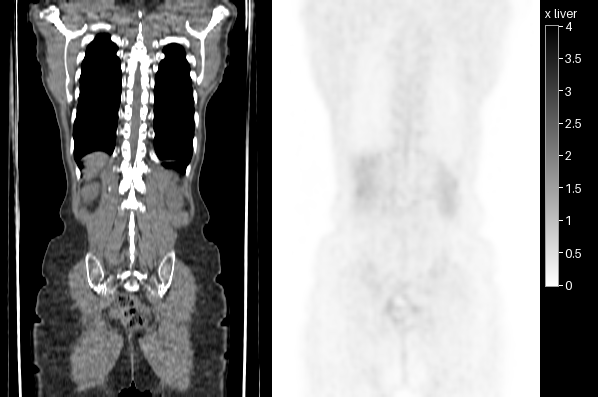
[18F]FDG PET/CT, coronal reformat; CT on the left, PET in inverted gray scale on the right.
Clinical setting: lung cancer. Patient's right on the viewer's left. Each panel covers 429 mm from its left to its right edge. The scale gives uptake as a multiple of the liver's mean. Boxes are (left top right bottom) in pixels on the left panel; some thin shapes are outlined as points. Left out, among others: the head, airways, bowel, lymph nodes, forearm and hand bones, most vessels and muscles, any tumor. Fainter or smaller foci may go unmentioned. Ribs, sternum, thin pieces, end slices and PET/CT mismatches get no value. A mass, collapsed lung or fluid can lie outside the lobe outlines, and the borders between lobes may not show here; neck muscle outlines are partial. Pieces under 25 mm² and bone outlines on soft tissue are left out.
The plane lies in the back part of the trunk.
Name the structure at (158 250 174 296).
Left ilium, mean uptake 0.4 times the liver's.
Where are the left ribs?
At (160 38 188 46) and (155 53 163 58) and (187 56 195 65) and (152 66 156 71) and (190 72 195 80) and (149 78 154 87) and (193 91 196 102) and (149 94 153 102) and (195 113 197 127) and (148 113 153 118) and (148 128 154 137) and (193 138 196 152) and (150 150 156 162) and (186 166 189 174).
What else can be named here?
Left gluteus maximus: (141 266 194 387); mean uptake 0.3 times the liver's
Right deep back muscles: (89 194 128 274) and (119 16 137 46); mean uptake 0.3 times the liver's
Left deep back muscles: (136 175 172 271) and (143 16 159 52); mean uptake 0.3 times the liver's
Right gluteus maximus: (70 263 120 387); mean uptake 0.3 times the liver's
Left scapula: outline 218,6 223,6 227,15 221,18 205,34 203,41 203,77 198,83 198,75 201,74 202,68 201,44 197,37 193,37 192,33 188,33 186,25 189,25 193,31 203,31 211,21 213,13; mean uptake 0.3 times the liver's
Left kidney: (174 197 181 205)
Left upper lobe: (164 44 184 55)
Right ilium: (86 253 103 293); mean uptake 0.5 times the liver's
Right ribs: (92 25 109 30) and (81 34 92 46) and (112 34 120 46) and (118 50 123 55) and (77 53 83 62) and (122 63 125 71) and (75 69 80 80) and (122 75 126 83) and (75 88 78 99) and (122 94 125 102) and (72 109 75 121) and (119 109 123 118) and (117 128 121 133) and (70 138 73 152) and (113 147 118 155) and (76 166 80 177)
Left lower lobe: (155 56 193 171); mean uptake 0.2 times the liver's
Right lower lobe: (74 56 121 158); mean uptake 0.2 times the liver's
Sacrum: (134 272 159 296) and (103 272 129 293) and (124 281 138 290); mean uptake 0.5 times the liver's
Liver: (84 153 106 180)
Right upper lobe: (86 34 116 58)
Vertebrae (parts of 16 levels): (138 13 140 18) and (138 22 140 33) and (137 34 143 43) and (122 38 127 46) and (152 41 156 46) and (131 44 145 55) and (123 53 155 68) and (126 63 135 74) and (141 63 151 77) and (127 78 132 87) and (141 78 148 90) and (127 91 132 102) and (141 91 147 102) and (125 106 131 118) and (140 106 146 118) and (123 125 129 137) and (139 125 145 140) and (122 141 129 158) and (135 141 145 168) and outline 122,159 126,163 127,169 129,166 132,169 134,166 140,172 141,163 144,163 146,168 150,169 150,171 140,172 140,190 135,187 132,177 129,181 129,187 124,190 124,175 121,171 114,171 114,166 117,166 118,169 121,168 and (119 181 123 193) and (141 181 145 193) and outline 131,184 134,199 137,203 135,208 134,205 122,205 122,203 124,203 125,200 128,199 131,190 and (129 213 134 233) and (130 234 134 252) and (130 256 133 262); mean uptake 0.4 times the liver's
Right scapula: outline 51,6 54,6 55,9 58,9 58,18 60,19 60,21 62,22 64,27 68,28 69,31 80,31 81,28 85,27 85,25 86,28 85,33 82,33 81,37 72,37 66,47 66,71 68,75 67,90 71,94 71,99 67,99 67,91 66,90 67,75 66,74 65,59 64,58 64,53 66,46 66,38 64,37 64,34 61,33 59,28 56,27 55,24 53,24 52,21 48,21 47,18 42,18 41,15 41,13 45,12 45,9 50,9; mean uptake 0.3 times the liver's